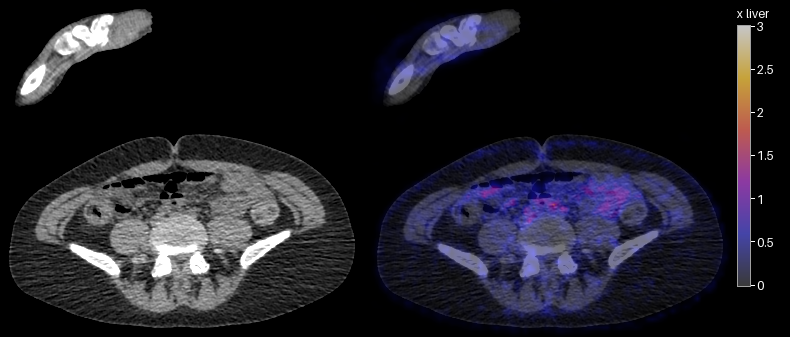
18F-FDG PET/CT, axial slice; CT on the left, PET fused with CT on the right.
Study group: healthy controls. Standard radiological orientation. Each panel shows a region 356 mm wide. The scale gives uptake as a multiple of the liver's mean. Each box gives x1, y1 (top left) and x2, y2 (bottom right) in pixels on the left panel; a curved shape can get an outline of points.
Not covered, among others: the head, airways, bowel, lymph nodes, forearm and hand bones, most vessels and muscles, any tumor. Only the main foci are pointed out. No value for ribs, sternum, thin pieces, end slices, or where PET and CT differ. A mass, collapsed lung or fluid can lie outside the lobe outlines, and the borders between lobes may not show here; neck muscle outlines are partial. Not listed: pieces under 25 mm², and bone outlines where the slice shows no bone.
Level of the iliac crests.
| Structure | Location | Uptake |
|---|---|---|
| left common iliac artery | x1=188 y1=209 x2=197 y2=216 | - |
| right common iliac artery | x1=158 y1=204 x2=171 y2=214 | - |
| left common iliac vein | x1=172 y1=212 x2=194 y2=217 | - |
| right common iliac vein | x1=150 y1=214 x2=161 y2=223 | - |
| left deep back muscles | x1=190 y1=274 x2=237 y2=308 | mean uptake 0.2 times the liver's |
| right deep back muscles | x1=121 y1=277 x2=177 y2=311 | mean uptake 0.2 times the liver's |
| left psoas | x1=208 y1=215 x2=249 y2=243 | mean uptake 0.3 times the liver's |
| right psoas | x1=110 y1=218 x2=147 y2=253 | mean uptake 0.3 times the liver's |
| left ilium | outline 285,230 289,230 288,237 242,268 241,257 247,247 | mean uptake 0.2 times the liver's |
| right ilium | outline 70,244 77,244 111,258 118,267 117,276 79,256 70,248 | mean uptake 0.2 times the liver's |
| vertebrae (parts of two levels) | outline 165,244 173,247 195,246 195,249 167,254 169,265 153,276 156,258 161,254 156,246 and x1=190 y1=254 x2=207 y2=271 and x1=135 y1=258 x2=144 y2=262 and x1=190 y1=264 x2=200 y2=273 and x1=158 y1=267 x2=171 y2=276 | - |